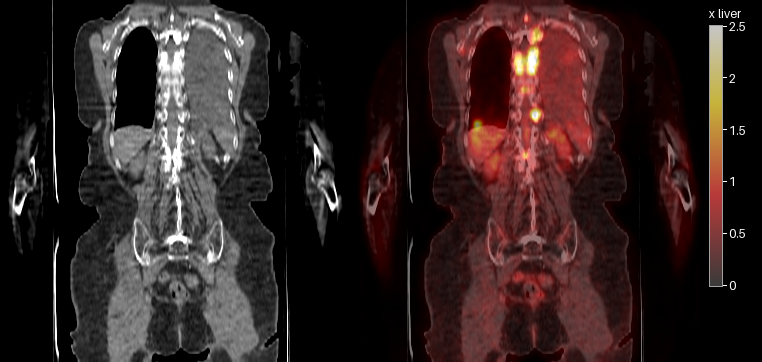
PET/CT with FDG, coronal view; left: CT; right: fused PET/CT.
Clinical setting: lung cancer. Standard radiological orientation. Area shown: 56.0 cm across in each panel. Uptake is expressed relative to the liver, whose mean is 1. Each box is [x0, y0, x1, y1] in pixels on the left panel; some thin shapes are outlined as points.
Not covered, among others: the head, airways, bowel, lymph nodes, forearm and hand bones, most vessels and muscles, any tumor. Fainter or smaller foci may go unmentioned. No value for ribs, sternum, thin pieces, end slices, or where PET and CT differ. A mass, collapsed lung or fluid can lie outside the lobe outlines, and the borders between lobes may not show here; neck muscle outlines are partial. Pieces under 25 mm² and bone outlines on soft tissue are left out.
The plane lies in the back part of the trunk.
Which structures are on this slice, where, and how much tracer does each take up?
The left kidney is at [202, 134, 215, 158]. The right kidney is at [131, 159, 140, 177]. Liver [115, 125, 151, 161]: here 1.1 times the whole liver's mean. Lower lobe of the right lung, [115, 31, 156, 127], about 0.3 x liver. Upper lobe of the right lung at [129, 28, 145, 36]. The spleen is at [213, 125, 232, 152], about 0.7 x liver. Left paraspinal muscles [182, 159, 216, 236] and [174, 12, 189, 30]: about 0.3 x liver. The right paraspinal muscles are at [136, 175, 175, 236] and [154, 12, 168, 30], about 0.3 x liver. Left gluteus maximus [206, 237, 254, 355]: about 0.3 x liver. Right gluteus maximus, [108, 237, 148, 361], about 0.3 x liver. Left iliac bone [207, 222, 222, 261]: about 0.3 x liver. Right iliac bone, [133, 218, 148, 264], about 0.3 x liver. Sacrum, [146, 228, 192, 264] and [194, 243, 209, 261], about 0.2 x liver. Left humerus: [314, 144, 320, 164]. Left scapula: outline 215,16 219,16 220,19 225,19 229,25 230,30 234,31 237,37 241,37 241,46 237,46 234,37 231,36 230,31 228,30 228,25 225,24 224,21 215,21. The right scapula is at outline 126,19 128,19 127,24 121,24 120,27 117,28 114,34 114,40 110,41 108,49 106,49 105,52 105,50 103,49 104,44 107,44 110,40 110,37 113,36 115,28 117,27 119,22 125,22. Vertebrae (parts of 14 levels) at [171, 12, 173, 21] and [184, 22, 189, 27] and [162, 25, 181, 36] and [160, 34, 168, 43] and [173, 34, 181, 43] and [160, 53, 167, 68] and [173, 53, 180, 65] and [160, 66, 181, 80] and [160, 81, 181, 93] and [161, 97, 169, 108] and [175, 97, 182, 105] and [161, 109, 167, 121] and [178, 112, 183, 121] and [160, 128, 166, 139] and [177, 128, 184, 139] and [157, 140, 170, 168] and outline 179,140 185,150 192,150 192,152 189,152 188,155 181,155 178,159 178,168 175,168 173,156 and [160, 159, 166, 171] and [180, 159, 184, 168] and [168, 169, 179, 186] and [176, 187, 179, 202] and [177, 203, 180, 217] and [177, 218, 181, 227]. The right ribs are at outline 133,22 148,22 148,24 146,25 146,27 133,27 132,28 132,30 130,30 129,31 129,33 126,33 125,34 125,36 122,36 121,37 121,40 121,37 122,36 123,31 125,31 126,30 126,28 129,28 130,27 130,25 132,25 133,24 and [153, 31, 159, 40] and [114, 47, 120, 61] and [158, 50, 162, 55] and [112, 69, 115, 80] and [113, 90, 115, 102] and [111, 112, 114, 124] and [157, 112, 159, 118] and [110, 134, 112, 146] and [116, 159, 119, 168]. Left ribs: [193, 22, 205, 27] and [213, 28, 225, 40] and [183, 31, 188, 43] and [179, 47, 184, 55] and [225, 50, 230, 61] and [228, 72, 232, 80] and [228, 90, 231, 102] and [231, 112, 234, 124] and [185, 112, 188, 118] and [187, 134, 193, 143] and [234, 137, 237, 146] and [224, 156, 229, 161].
Focal uptake at the edge of the spine, at [161, 47, 184, 74]: peak above the display maximum of 2.5 x liver. Focal uptake at the edge of the spine, at [176, 109, 185, 118]: peak above the display maximum of 2.5 x liver. Focal uptake in the chest, right of the midline, next to the lower lobe of the right lung and the liver, at [122, 122, 124, 127]: up to 2.2 x liver. Focal uptake in the chest, left of the midline, next to a left rib and the spine, at [180, 28, 185, 43]: up to 1.7 x liver. Uptake next to a vertebra can come from degenerative change or muscle, though infection, inflammation or a tumor can look alike.